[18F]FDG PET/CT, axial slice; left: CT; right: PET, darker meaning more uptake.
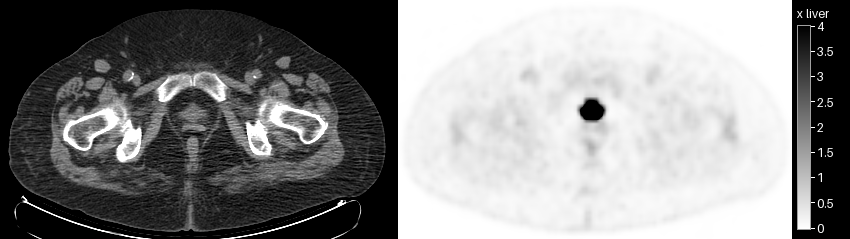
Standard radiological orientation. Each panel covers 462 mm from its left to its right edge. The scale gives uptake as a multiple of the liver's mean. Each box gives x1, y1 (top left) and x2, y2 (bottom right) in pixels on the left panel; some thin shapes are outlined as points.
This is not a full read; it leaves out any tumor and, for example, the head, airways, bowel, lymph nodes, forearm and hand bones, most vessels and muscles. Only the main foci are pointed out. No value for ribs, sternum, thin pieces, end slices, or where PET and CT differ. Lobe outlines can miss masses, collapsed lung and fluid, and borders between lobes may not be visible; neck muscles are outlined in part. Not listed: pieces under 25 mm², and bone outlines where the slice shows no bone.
Pelvic level.
On this slice:
Urinary bladder: x1=182 y1=103 x2=204 y2=115
Left femoral artery: x1=252 y1=70 x2=261 y2=78
Right femoral artery: x1=123 y1=71 x2=133 y2=80
Left femoral vein: x1=244 y1=74 x2=253 y2=83
Right femoral vein: x1=132 y1=75 x2=139 y2=85
Left gluteus maximus: x1=212 y1=139 x2=340 y2=193; mean uptake 0.3 times the liver's
Right gluteus maximus: x1=53 y1=148 x2=168 y2=194; mean uptake 0.3 times the liver's
Left iliopsoas: x1=268 y1=80 x2=293 y2=101; mean uptake 0.3 times the liver's
Right iliopsoas: x1=99 y1=84 x2=115 y2=101; mean uptake 0.3 times the liver's
Left ischium: x1=246 y1=121 x2=270 y2=156; mean uptake 0.5 times the liver's
Left pubic bone: x1=195 y1=72 x2=225 y2=101; mean uptake 0.6 times the liver's
Right ischium: x1=116 y1=126 x2=141 y2=161; mean uptake 0.5 times the liver's
Right pubic bone: x1=156 y1=75 x2=187 y2=101; mean uptake 0.6 times the liver's
Left femur: x1=259 y1=100 x2=326 y2=143; mean uptake 0.4 times the liver's
Right femur: x1=63 y1=104 x2=127 y2=150; mean uptake 0.4 times the liver's